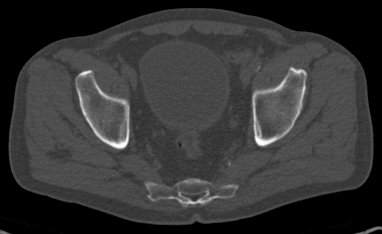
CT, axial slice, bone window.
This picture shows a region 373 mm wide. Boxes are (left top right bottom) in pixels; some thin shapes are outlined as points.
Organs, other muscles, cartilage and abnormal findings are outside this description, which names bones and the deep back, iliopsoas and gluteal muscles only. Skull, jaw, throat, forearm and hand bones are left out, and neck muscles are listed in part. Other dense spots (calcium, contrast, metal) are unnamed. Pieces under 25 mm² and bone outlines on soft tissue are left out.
The slice passes through the pelvis.
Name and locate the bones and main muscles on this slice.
On this slice:
- Left ilium: (252 68 306 147)
- Right ilium: (75 71 129 148)
- Sacrum: (146 178 237 207)
- Left gluteus maximus: (235 149 351 204)
- Right gluteus maximus: outline 29,141 34,141 50,157 116,172 134,181 145,191 148,205 130,204 119,197 40,179 30,167
- Left gluteus medius: (280 69 351 157)
- Right gluteus medius: outline 33,77 46,84 52,108 82,147 90,154 106,158 106,164 75,156 60,148 46,150 36,143 27,125 27,88
- Left gluteus minimus: outline 320,66 325,71 322,105 313,120 289,139 290,131 309,102 314,71
- Right gluteus minimus: outline 58,71 66,75 72,105 88,124 95,140 76,130 53,102 52,77
- Left iliopsoas: (255 46 314 85)
- Right iliopsoas: (70 54 126 96)